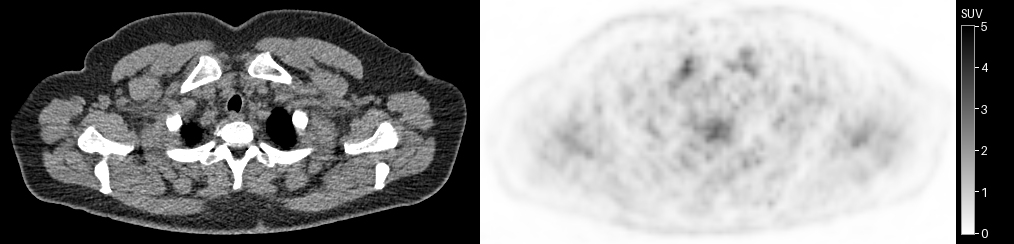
PET/CT with FDG, axial view; CT on the left, PET in inverted gray scale on the right.
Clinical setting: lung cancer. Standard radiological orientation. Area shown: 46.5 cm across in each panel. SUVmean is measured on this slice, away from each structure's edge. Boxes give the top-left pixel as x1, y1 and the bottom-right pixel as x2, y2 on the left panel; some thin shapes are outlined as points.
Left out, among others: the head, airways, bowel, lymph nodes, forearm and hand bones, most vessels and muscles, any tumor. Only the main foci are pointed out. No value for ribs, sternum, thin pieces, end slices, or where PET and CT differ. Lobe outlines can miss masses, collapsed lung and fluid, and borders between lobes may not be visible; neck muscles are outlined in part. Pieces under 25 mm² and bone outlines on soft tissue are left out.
The slice passes through the thoracic inlet.
Left upper lobe: x1=268 y1=109 x2=293 y2=147. Right upper lobe at x1=182 y1=126 x2=198 y2=142. Left thyroid lobe at x1=246 y1=89 x2=251 y2=95. The left deep back muscles are at x1=244 y1=161 x2=275 y2=188, SUVmean about 0.9. Right deep back muscles x1=200 y1=163 x2=232 y2=190: SUVmean about 0.8. Left clavicle x1=249 y1=54 x2=292 y2=85: SUVmean about 1.6. Right clavicle, x1=180 y1=57 x2=220 y2=92, SUVmean about 2.1. Left scapula outline 384,122 396,129 398,140 378,156 378,160 388,167 388,173 383,185 377,188 375,159 367,153 349,153 345,144 369,138: SUVmean about 1.4. Right scapula, outline 92,126 105,138 132,146 122,157 114,156 108,160 109,192 100,189 95,174 100,157 84,151 77,142 84,130, SUVmean about 1.4. Vertebrae (parts of two levels), x1=222 y1=121 x2=252 y2=142 and x1=202 y1=146 x2=230 y2=163 and x1=247 y1=146 x2=273 y2=167 and outline 253,152 255,154 246,161 241,171 240,185 233,188 234,172 227,158 224,157 225,155 230,155 235,161 241,160 245,155, SUVmean about 2.3. Right ribs: x1=167 y1=115 x2=181 y2=130 and x1=168 y1=139 x2=218 y2=160. The left ribs are at x1=293 y1=112 x2=306 y2=128 and x1=258 y1=142 x2=310 y2=162.